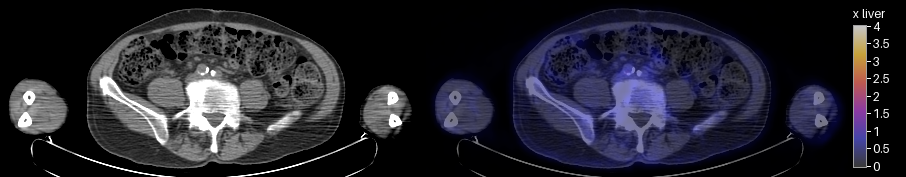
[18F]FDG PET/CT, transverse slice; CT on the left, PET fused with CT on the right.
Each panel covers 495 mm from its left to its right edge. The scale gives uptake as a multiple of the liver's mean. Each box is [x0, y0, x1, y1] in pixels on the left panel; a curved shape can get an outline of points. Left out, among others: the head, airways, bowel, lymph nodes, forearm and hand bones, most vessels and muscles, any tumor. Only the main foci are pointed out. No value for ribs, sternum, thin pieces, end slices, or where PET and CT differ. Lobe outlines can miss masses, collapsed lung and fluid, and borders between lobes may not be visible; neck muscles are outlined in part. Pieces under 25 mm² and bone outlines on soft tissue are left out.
Level of the iliac crests.
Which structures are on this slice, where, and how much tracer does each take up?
Outlined structures:
- Right common iliac artery: [197, 64, 208, 75]
- Right common iliac vein: [188, 74, 197, 80]
- Left paraspinal muscles: [220, 132, 261, 158]; about 0.3 x liver
- Right paraspinal muscles: [169, 130, 209, 159]; about 0.4 x liver
- Right gluteus medius: [106, 99, 151, 136]; about 0.3 x liver
- Left psoas muscle: [240, 80, 266, 109]; about 0.2 x liver
- Right iliopsoas muscle: [126, 78, 183, 109]; about 0.3 x liver
- Left iliac bone: [269, 118, 287, 129]
- Right iliac bone: outline 105,76 128,99 164,116 167,138 163,144 156,138 145,118 104,93 100,80; about 0.5 x liver
- Vertebra: outline 206,80 232,86 236,91 239,112 249,119 241,119 235,126 226,122 215,135 215,152 210,148 212,133 208,128 193,124 189,119 175,117 190,105 189,89; about 0.5 x liver